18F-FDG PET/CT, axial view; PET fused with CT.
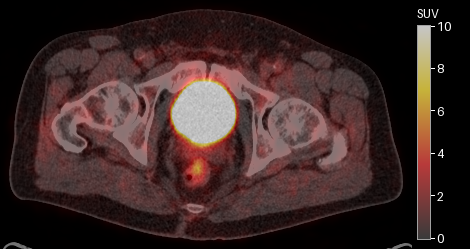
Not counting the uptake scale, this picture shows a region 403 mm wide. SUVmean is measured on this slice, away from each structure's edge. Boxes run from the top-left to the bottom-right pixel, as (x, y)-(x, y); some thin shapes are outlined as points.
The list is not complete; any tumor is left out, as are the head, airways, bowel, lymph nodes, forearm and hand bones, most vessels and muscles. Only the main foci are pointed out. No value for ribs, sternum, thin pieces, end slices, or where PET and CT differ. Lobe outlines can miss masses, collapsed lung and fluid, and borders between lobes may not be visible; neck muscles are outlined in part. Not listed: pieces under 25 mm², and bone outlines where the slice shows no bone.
Pelvis.
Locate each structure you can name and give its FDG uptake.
| Structure | Location | Uptake |
|---|---|---|
| urinary bladder | (171, 78)-(236, 143) | peak above SUV 10, the top of the scale |
| left femoral artery | (272, 60)-(283, 71) | - |
| right femoral artery | (133, 49)-(143, 59) | - |
| left femoral vein | (259, 63)-(271, 78) | - |
| right femoral vein | (143, 52)-(155, 67) | - |
| left gluteus maximus | (219, 162)-(368, 219) | SUVmean 0.8 |
| right gluteus maximus | (39, 148)-(168, 211) | SUVmean 0.8 |
| left iliopsoas | (275, 63)-(317, 99) | SUVmean 0.9 |
| right iliopsoas | (99, 51)-(134, 74) | SUVmean 0.9 |
| left acetabulum, ischium and pubic bone | outline (212, 65) (237, 69) (252, 85) (278, 95) (277, 101) (263, 111) (260, 122) (269, 134) (271, 132) (288, 145) (289, 151) (249, 176) (246, 172) (253, 151) (252, 111) (228, 87) (209, 79) | SUVmean 1.2 |
| right acetabulum, ischium and pubic bone | outline (195, 60) (205, 63) (203, 78) (201, 76) (174, 93) (164, 91) (158, 97) (146, 140) (146, 162) (139, 162) (113, 136) (113, 129) (128, 125) (146, 111) (144, 97) (136, 93) (135, 85) (160, 77) (181, 62) | SUVmean 1.3 |
| coccyx or lowest sacrum | (186, 203)-(203, 213) | - |
| left femur | (268, 97)-(327, 149) and (321, 133)-(345, 164) | SUVmean 0.8 |
| right femur | (52, 81)-(138, 151) | SUVmean 0.9 |
There is increased uptake at (191, 160)-(202, 175) (peak SUV 6.6 in this picture).